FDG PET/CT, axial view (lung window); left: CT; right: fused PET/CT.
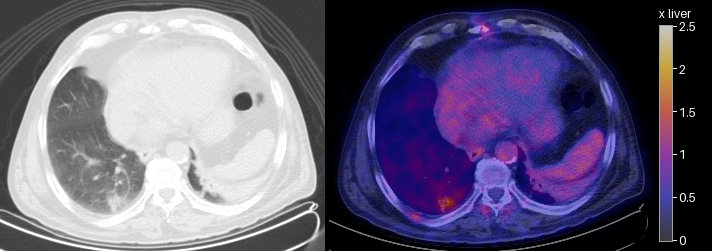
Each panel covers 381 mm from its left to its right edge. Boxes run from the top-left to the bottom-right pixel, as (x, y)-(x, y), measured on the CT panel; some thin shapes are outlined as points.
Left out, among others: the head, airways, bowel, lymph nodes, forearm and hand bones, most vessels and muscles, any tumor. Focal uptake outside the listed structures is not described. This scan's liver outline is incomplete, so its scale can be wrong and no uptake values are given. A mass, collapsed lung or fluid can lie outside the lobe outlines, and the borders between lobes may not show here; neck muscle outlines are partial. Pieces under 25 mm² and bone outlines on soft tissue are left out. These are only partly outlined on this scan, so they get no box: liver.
Level of the lung bases and upper abdomen.
Left lower lobe at outline (190, 162) (194, 165) (194, 172) (202, 186) (209, 192) (217, 193) (224, 198) (224, 202) (209, 201) (201, 192) (195, 191) (187, 175) and (190, 148)-(195, 160). Right lower lobe at (47, 115)-(145, 214). Right middle lobe at (47, 66)-(107, 129). Spleen: (209, 129)-(274, 178). The stomach is at (200, 103)-(234, 143). The myocardium is at (155, 51)-(231, 120). The left atrium is at (140, 115)-(174, 140). Right atrium: (106, 74)-(149, 139). The right ventricle is at (125, 46)-(202, 92). Aorta at (166, 141)-(189, 161). The left deep back muscles are at (172, 206)-(207, 226). The right deep back muscles are at (132, 208)-(162, 230). Vertebrae (parts of two levels): (149, 160)-(180, 190) and (172, 186)-(181, 201) and (153, 191)-(161, 201) and (156, 201)-(180, 214). Right ribs at (52, 63)-(68, 85) and (39, 118)-(45, 148) and outline (47, 176) (53, 178) (68, 200) (71, 209) (57, 197) and outline (147, 185) (151, 192) (140, 205) (138, 211) (116, 223) (101, 225) (108, 223) (110, 218) (125, 212) (136, 204) (144, 195). Left ribs: (238, 43)-(252, 58) and (271, 81)-(282, 106) and (274, 135)-(285, 164) and outline (183, 182) (195, 197) (214, 206) (241, 208) (242, 204) (254, 197) (259, 198) (239, 212) (221, 214) (194, 205) (181, 190).